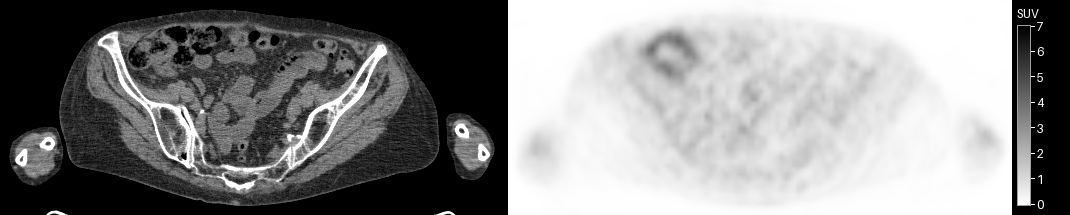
18F-FDG PET/CT, axial view; CT on the left, PET in inverted gray scale on the right.
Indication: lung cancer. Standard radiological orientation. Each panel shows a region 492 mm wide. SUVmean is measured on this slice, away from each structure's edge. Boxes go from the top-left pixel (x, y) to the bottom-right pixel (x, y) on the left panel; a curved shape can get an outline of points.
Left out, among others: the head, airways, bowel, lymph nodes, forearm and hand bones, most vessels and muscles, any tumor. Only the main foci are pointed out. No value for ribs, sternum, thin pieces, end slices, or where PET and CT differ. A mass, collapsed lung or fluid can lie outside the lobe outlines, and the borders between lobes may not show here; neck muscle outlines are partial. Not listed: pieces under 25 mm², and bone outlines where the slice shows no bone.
Pelvis.
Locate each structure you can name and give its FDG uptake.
Anatomy and uptake:
Left iliac artery: (303, 82) to (311, 88)
Left iliac vein: (298, 89) to (313, 107)
Right iliac vein: (181, 88) to (193, 101)
Right deep back muscles: (203, 177) to (220, 185)
Left gluteus maximus: outline (375, 122) (384, 123) (384, 133) (379, 138) (314, 178) (291, 181) (291, 177) (338, 143); SUVmean 0.7
Right gluteus maximus: outline (118, 120) (127, 123) (161, 157) (187, 168) (196, 177) (196, 182) (169, 175) (137, 155) (121, 139); SUVmean 0.7
Left gluteus medius: outline (394, 68) (401, 71) (405, 80) (404, 93) (396, 107) (385, 115) (363, 122) (341, 138) (335, 138) (343, 123) (388, 87); SUVmean 0.8
Right gluteus medius: outline (92, 66) (96, 66) (115, 96) (150, 122) (154, 141) (144, 138) (113, 105) (92, 93) (88, 81); SUVmean 0.8
Left gluteus minimus: outline (383, 59) (390, 62) (390, 70) (381, 88) (364, 107) (342, 121) (343, 112) (362, 96) (375, 65); SUVmean 0.8
Right gluteus minimus: outline (103, 52) (110, 59) (117, 81) (139, 103) (140, 108) (118, 95) (109, 84) (101, 62)
Left iliopsoas: (308, 77) to (353, 102); SUVmean 1.2
Right iliopsoas: (135, 80) to (184, 102); SUVmean 1.3
Left ilium: outline (378, 45) (385, 46) (385, 55) (374, 65) (361, 96) (342, 112) (324, 144) (304, 161) (292, 165) (292, 146) (298, 142) (298, 134) (305, 130) (309, 114) (318, 106) (341, 96); SUVmean 1.2
Right ilium: outline (109, 32) (116, 32) (128, 75) (143, 95) (154, 102) (168, 103) (180, 109) (190, 129) (190, 148) (185, 164) (164, 153) (148, 109) (123, 87) (111, 54) (98, 45) (98, 40); SUVmean 1.4
Sacrum: outline (186, 114) (202, 142) (202, 156) (208, 165) (259, 168) (273, 165) (290, 148) (291, 168) (279, 181) (269, 181) (257, 175) (251, 187) (239, 190) (217, 176) (198, 175) (191, 165) (191, 126); SUVmean 1.1